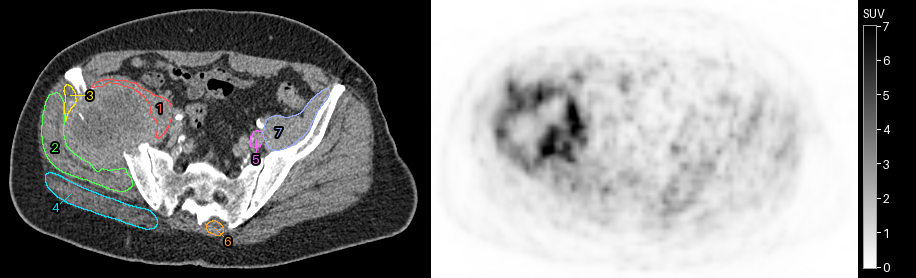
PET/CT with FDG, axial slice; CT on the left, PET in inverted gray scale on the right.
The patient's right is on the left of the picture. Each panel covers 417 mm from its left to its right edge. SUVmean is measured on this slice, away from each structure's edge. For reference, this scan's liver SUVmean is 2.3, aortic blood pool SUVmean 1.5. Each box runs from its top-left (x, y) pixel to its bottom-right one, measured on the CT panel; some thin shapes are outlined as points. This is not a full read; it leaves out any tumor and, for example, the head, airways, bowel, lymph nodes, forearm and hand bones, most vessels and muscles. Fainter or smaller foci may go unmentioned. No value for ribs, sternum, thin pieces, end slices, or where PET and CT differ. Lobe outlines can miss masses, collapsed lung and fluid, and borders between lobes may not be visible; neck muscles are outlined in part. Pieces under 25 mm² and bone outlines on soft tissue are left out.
Pelvic level.
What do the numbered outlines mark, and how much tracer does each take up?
1: right iliopsoas muscle, mean SUV 1.4
2: right gluteus medius, mean SUV 1.2
3: right gluteus minimus
4: right gluteus maximus, mean SUV 0.7
5: left iliac vein
6: left paraspinal muscles
7: left iliopsoas muscle, mean SUV 1.0
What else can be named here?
Left iliac artery: (256, 117) to (264, 127)
Right iliac artery: (173, 110) to (181, 119)
Right iliac vein: (170, 120) to (181, 135)
Right paraspinal muscles: (170, 213) to (195, 230); mean SUV 1.0
Left gluteus maximus: outline (355, 180) (362, 181) (363, 185) (349, 205) (289, 224) (249, 242) (240, 239) (239, 234) (245, 227) (289, 201) (333, 184); mean SUV 0.9
Left gluteus medius: outline (354, 107) (364, 110) (369, 128) (368, 160) (363, 175) (350, 181) (322, 183) (284, 193) (284, 189) (301, 173) (334, 149) (344, 134) (347, 117); mean SUV 1.2
Left gluteus minimus: outline (341, 97) (347, 98) (353, 107) (342, 122) (337, 139) (320, 159) (301, 165) (299, 160) (325, 134) (335, 103); mean SUV 1.0
Left iliac bone: outline (335, 85) (341, 85) (343, 90) (335, 100) (317, 146) (292, 163) (277, 189) (247, 218) (250, 196) (255, 192) (265, 157) (273, 151) (291, 147) (309, 132) (316, 114); mean SUV 1.9
Right iliac bone: (122, 143) to (160, 209) and (65, 68) to (89, 99); mean SUV 2.3
Sacrum: (149, 150) to (261, 229); mean SUV 1.9
There is increased uptake at (104, 97) to (155, 164), (75, 83) to (94, 113), (98, 84) to (123, 108) and (65, 128) to (74, 137) (brightest of these: peak above the display maximum of SUV 7).